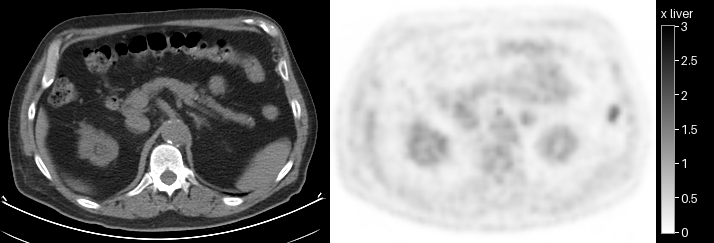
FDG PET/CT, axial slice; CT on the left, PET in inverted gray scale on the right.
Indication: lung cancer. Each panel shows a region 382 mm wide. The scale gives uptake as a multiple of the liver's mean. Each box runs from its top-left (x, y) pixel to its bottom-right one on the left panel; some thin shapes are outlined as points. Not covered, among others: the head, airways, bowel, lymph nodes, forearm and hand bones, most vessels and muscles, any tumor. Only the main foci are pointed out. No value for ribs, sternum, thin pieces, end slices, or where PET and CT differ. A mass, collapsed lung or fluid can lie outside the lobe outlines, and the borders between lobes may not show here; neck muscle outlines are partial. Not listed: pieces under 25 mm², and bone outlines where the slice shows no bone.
Abdomen.
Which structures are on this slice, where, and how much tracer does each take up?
Structures:
- Left adrenal: (189, 112) to (207, 128)
- Right kidney: (78, 126) to (117, 165); about 1.0 x liver
- Liver: (35, 108) to (53, 170) and (68, 180) to (89, 192); here 0.8 times the whole liver's mean
- Pancreas: outline (157, 78) (176, 79) (190, 84) (199, 96) (209, 96) (224, 108) (245, 113) (252, 117) (254, 124) (223, 118) (204, 103) (183, 100) (165, 86) (152, 95) (139, 93) (133, 99) (136, 109) (123, 111) (123, 103) (132, 90); about 0.6 x liver
- Spleen: (237, 139) to (290, 191)
- Aorta: (160, 119) to (188, 143); about 0.8 x liver
- IVC: (126, 115) to (149, 132); about 0.8 x liver
- Portal or splenic vein: (134, 94) to (148, 107) and (185, 101) to (195, 106)
- Left paraspinal muscles: (175, 189) to (223, 215); about 0.4 x liver
- Right paraspinal muscles: (109, 193) to (165, 215); about 0.4 x liver
- Vertebra: (150, 145) to (188, 195); about 0.8 x liver
- Right ribs: (42, 76) to (48, 87) and (29, 103) to (34, 119) and (35, 156) to (50, 178) and (128, 175) to (151, 195) and (77, 199) to (102, 208)
- Left ribs: (279, 61) to (287, 79) and (292, 100) to (300, 116) and (277, 161) to (291, 180) and (186, 171) to (194, 181) and (223, 198) to (241, 204)